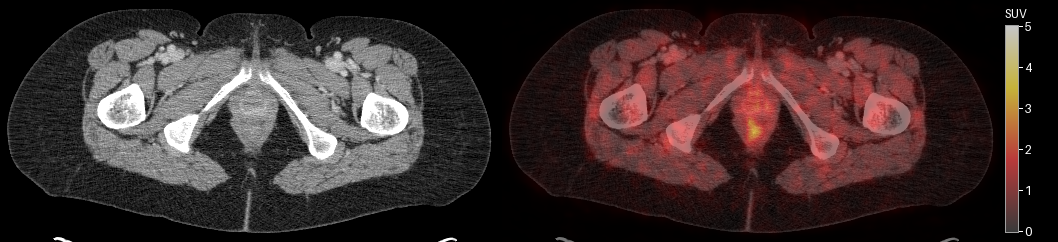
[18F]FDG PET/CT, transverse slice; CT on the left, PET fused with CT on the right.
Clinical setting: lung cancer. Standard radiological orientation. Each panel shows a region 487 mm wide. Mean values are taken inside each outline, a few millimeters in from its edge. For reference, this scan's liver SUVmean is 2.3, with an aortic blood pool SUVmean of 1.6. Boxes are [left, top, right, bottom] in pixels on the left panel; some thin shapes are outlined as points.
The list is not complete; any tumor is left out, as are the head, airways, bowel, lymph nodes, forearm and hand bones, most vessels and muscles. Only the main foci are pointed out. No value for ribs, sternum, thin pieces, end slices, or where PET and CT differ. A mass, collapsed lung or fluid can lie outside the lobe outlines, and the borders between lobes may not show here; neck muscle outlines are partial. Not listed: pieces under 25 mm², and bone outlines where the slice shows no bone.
The slice passes through the pelvis.
Structures:
- Left gluteus maximus: [278, 139, 416, 192]; mean SUV 0.7
- Right gluteus maximus: [87, 128, 223, 187]; mean SUV 0.7
- Left iliopsoas muscle: [352, 76, 370, 95]; mean SUV 1.3
- Right iliopsoas muscle: [135, 64, 153, 87]; mean SUV 1.4
- Left ischium and pubis: outline 263,68 287,91 312,125 334,136 336,146 328,157 317,158 311,154 308,136 291,108 270,84 261,80 260,70; mean SUV 1.0
- Right ischium: [164, 115, 197, 152]; mean SUV 1.3
- Right pubis: outline 243,67 246,70 251,68 250,78 241,81 220,100 208,109 204,109 221,87 230,82
- Left femur: [361, 93, 409, 134]; mean SUV 1.0
- Right femur: [97, 84, 145, 128]; mean SUV 0.9